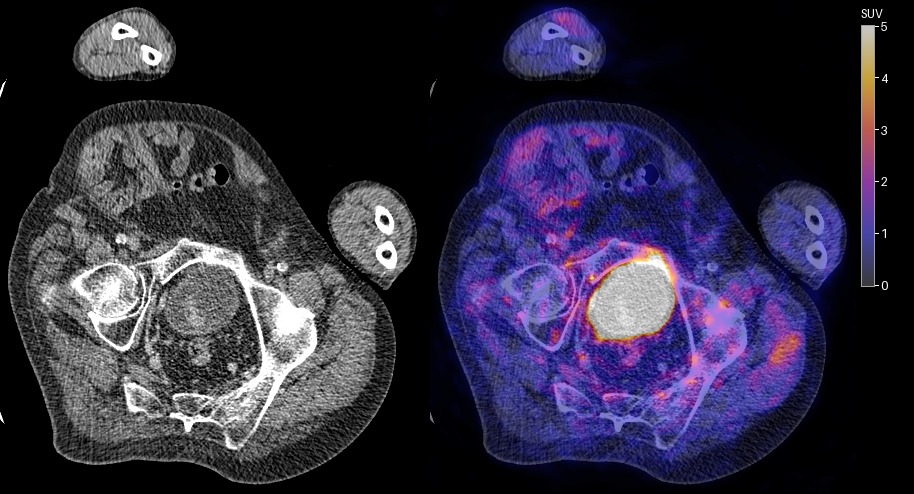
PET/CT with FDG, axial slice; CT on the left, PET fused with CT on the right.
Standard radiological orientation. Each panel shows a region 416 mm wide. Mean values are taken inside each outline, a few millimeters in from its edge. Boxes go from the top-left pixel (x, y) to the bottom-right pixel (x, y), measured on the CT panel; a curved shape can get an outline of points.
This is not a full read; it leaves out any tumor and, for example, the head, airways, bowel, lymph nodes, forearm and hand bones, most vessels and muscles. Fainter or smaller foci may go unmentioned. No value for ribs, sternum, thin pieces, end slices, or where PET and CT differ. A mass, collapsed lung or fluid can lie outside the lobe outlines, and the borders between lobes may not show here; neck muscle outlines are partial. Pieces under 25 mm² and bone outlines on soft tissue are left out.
Pelvis.
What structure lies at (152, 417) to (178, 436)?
Right deep back muscles, SUVmean about 1.0.
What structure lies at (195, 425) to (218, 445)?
Left deep back muscles, SUVmean about 0.7.
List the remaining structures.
Right femur: (68, 273) to (138, 322); SUVmean about 1.0
Right gluteus medius: outline (42, 300) (51, 305) (85, 348) (103, 358) (104, 373) (82, 370) (56, 353) (42, 316); SUVmean about 1.1
Left femur: (282, 308) to (289, 319)
Left iliopsoas: (284, 272) to (325, 302); SUVmean about 1.3
Left gluteus maximus: (249, 425) to (314, 456); SUVmean about 0.6
Right iliac or femoral artery: (116, 234) to (126, 244)
Right iliopsoas: (85, 237) to (111, 257); SUVmean about 0.8
Right gluteus minimus: outline (56, 301) (88, 318) (94, 333) (87, 333) (74, 320) (62, 314) (56, 307); SUVmean about 1.1
Left gluteus medius: outline (358, 309) (368, 315) (371, 344) (368, 370) (357, 393) (342, 404) (316, 411) (282, 427) (267, 424) (270, 411) (289, 389) (341, 354) (346, 345) (347, 318); SUVmean about 1.4
Left iliac or femoral artery: (278, 261) to (288, 271)
Left iliac or femoral vein: (264, 261) to (275, 279)
Right iliac or femoral vein: (127, 235) to (138, 250)
Right hip bone: outline (182, 238) (203, 243) (208, 248) (208, 259) (187, 265) (153, 288) (131, 345) (126, 350) (113, 347) (99, 336) (90, 312) (93, 309) (117, 311) (129, 305) (141, 293) (142, 283) (141, 278) (135, 279) (127, 268) (166, 254) and (124, 383) to (134, 410); SUVmean about 1.4
Urinary bladder: (166, 265) to (238, 332); peak over SUV 5, where the scale ends
Left gluteus minimus: outline (336, 306) (346, 315) (342, 345) (325, 364) (293, 376) (293, 369) (314, 354) (323, 342) (330, 314); SUVmean about 1.1
Right gluteus maximus: (55, 357) to (135, 441); SUVmean about 0.6
Left hip bone: outline (213, 246) (237, 252) (246, 270) (256, 280) (283, 292) (295, 308) (305, 308) (314, 314) (314, 350) (286, 374) (257, 427) (237, 448) (227, 447) (224, 431) (238, 411) (244, 385) (259, 373) (261, 343) (241, 283) (226, 268) (209, 264); SUVmean about 1.6
Sacrum: (130, 386) to (243, 430); SUVmean about 1.2